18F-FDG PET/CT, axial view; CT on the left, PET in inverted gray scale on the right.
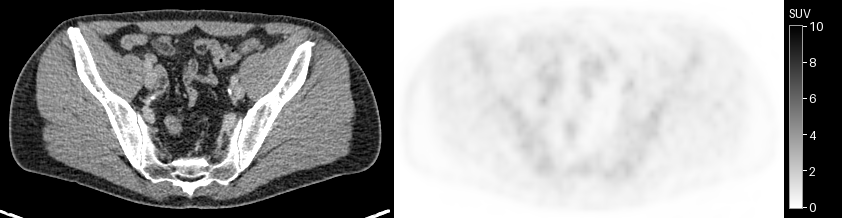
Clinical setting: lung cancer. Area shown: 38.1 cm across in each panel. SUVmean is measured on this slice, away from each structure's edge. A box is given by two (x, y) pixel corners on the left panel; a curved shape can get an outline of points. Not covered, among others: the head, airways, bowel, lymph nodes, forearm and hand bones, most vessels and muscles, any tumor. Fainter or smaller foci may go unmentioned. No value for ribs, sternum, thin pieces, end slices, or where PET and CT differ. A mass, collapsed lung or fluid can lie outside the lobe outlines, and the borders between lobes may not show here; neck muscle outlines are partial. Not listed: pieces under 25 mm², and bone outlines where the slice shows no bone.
The slice passes through the pelvis.
Left iliac artery at (231, 74)-(237, 83). Right iliac artery: (144, 54)-(154, 70). Left iliac vein at (232, 83)-(243, 99). Right iliac vein at (144, 69)-(156, 88). Left paraspinal muscles: (206, 186)-(219, 194). Right paraspinal muscles at (160, 185)-(179, 193). Left gluteus maximus, outline (340, 129) (347, 132) (348, 145) (337, 156) (275, 174) (251, 190) (237, 191) (235, 188) (243, 175) (275, 149), mean SUV 0.6. The right gluteus maximus is at outline (46, 124) (70, 129) (108, 149) (139, 174) (148, 190) (134, 190) (57, 156) (44, 140), mean SUV 0.6. The left gluteus medius is at (269, 52)-(350, 144), mean SUV 0.7. Right gluteus medius outline (47, 52) (53, 52) (60, 73) (73, 93) (114, 132) (114, 144) (104, 142) (82, 128) (69, 127) (44, 116) (38, 103) (37, 80) (41, 58): mean SUV 0.8. The left gluteus minimus is at outline (318, 48) (330, 52) (324, 71) (299, 102) (286, 108) (289, 98) (305, 82) (311, 68) (312, 52), mean SUV 0.6. The right gluteus minimus is at outline (63, 38) (70, 43) (77, 74) (99, 101) (102, 113) (75, 93) (64, 77) (58, 63) (58, 49), mean SUV 0.8. Left iliopsoas muscle (238, 32)-(305, 97): mean SUV 0.8. The right iliopsoas muscle is at (87, 35)-(142, 97), mean SUV 0.8. Left iliac bone, outline (306, 41) (313, 45) (304, 82) (285, 101) (247, 167) (240, 170) (238, 137) (244, 117) (275, 87) (295, 49), mean SUV 1.4. Right iliac bone outline (69, 28) (79, 29) (100, 79) (118, 97) (127, 101) (136, 115) (142, 140) (139, 164) (132, 164) (126, 156) (103, 103) (78, 74) (74, 46) (67, 33): mean SUV 1.4. The sacrum is at outline (138, 118) (147, 126) (154, 156) (163, 165) (200, 158) (209, 166) (219, 165) (228, 157) (231, 138) (240, 121) (236, 138) (239, 171) (227, 184) (212, 179) (208, 184) (197, 185) (191, 194) (171, 180) (152, 182) (140, 168) (143, 134), mean SUV 1.4.